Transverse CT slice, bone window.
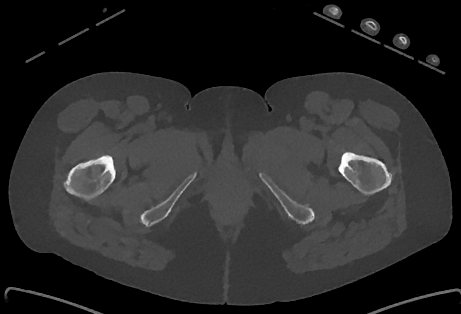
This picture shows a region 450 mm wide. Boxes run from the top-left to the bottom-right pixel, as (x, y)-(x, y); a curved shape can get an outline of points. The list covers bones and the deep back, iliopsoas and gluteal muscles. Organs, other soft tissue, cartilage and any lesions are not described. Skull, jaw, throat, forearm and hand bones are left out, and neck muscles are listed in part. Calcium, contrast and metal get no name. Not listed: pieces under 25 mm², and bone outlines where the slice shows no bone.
Pelvis.
[{"structure": "left ischiopubic ramus and ischium", "location": "outline (261, 172) (291, 200) (310, 207) (314, 212) (313, 220) (303, 225) (291, 219) (271, 190) (261, 182) (258, 176)"}, {"structure": "right ischiopubic ramus and ischium", "location": "outline (191, 173) (196, 173) (196, 176) (180, 193) (167, 216) (153, 225) (144, 225) (141, 213) (167, 200)"}, {"structure": "left femur", "location": "(339, 151)-(392, 194)"}, {"structure": "right femur", "location": "(64, 154)-(115, 201)"}, {"structure": "left gluteus maximus", "location": "(291, 197)-(402, 269)"}, {"structure": "right gluteus maximus", "location": "(52, 197)-(167, 266)"}, {"structure": "left iliopsoas muscle", "location": "(328, 140)-(340, 154)"}, {"structure": "right iliopsoas muscle", "location": "(114, 147)-(122, 159)"}]